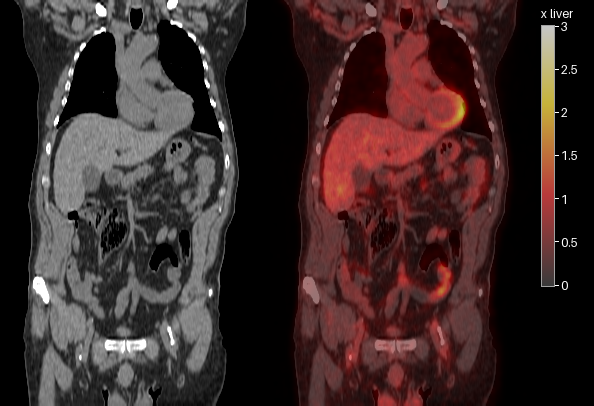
FDG PET/CT, coronal view; left: CT; right: fused PET/CT.
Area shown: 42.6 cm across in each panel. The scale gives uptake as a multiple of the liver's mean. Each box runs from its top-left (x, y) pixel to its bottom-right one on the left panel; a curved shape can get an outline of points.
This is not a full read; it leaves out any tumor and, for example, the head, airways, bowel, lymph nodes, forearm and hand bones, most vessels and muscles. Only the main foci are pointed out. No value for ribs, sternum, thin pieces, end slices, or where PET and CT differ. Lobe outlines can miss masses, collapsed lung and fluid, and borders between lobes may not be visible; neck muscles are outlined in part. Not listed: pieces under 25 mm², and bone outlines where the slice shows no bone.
The plane lies in the middle of the trunk.
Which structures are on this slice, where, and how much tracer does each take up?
[{"structure": "bladder", "location": "(118, 331) to (129, 336)"}, {"structure": "gallbladder", "location": "(82, 166) to (100, 193)", "uptake": "about 0.5 x liver"}, {"structure": "liver", "location": "(54, 112) to (169, 214)", "uptake": "here 1.0 times the whole liver's mean"}, {"structure": "lower lobe of the right lung", "location": "(59, 109) to (75, 124)"}, {"structure": "middle lobe of the right lung", "location": "(64, 81) to (116, 115)", "uptake": "about 0.3 x liver"}, {"structure": "upper lobe of the left lung", "location": "(157, 22) to (220, 136)", "uptake": "about 0.3 x liver"}, {"structure": "upper lobe of the right lung", "location": "(73, 34) to (117, 83)", "uptake": "about 0.3 x liver"}, {"structure": "pancreas", "location": "(122, 166) to (152, 190)", "uptake": "about 0.6 x liver"}, {"structure": "stomach with its contents", "location": "(165, 137) to (190, 168)", "uptake": "about 0.5 x liver"}, {"structure": "right lobe of the thyroid", "location": "(126, 3) to (128, 15)"}, {"structure": "heart muscle", "location": "outline (165, 91) (184, 91) (185, 94) (189, 94) (194, 115) (187, 127) (182, 127) (181, 130) (159, 130) (158, 127) (155, 127) (153, 112) (156, 112) (157, 118) (163, 125) (179, 125) (180, 122) (185, 121) (188, 115) (186, 100) (179, 93) (165, 93)", "uptake": "up to 2.2 x liver"}, {"structure": "right atrium", "location": "(116, 84) to (150, 127)", "uptake": "about 0.7 x liver"}, {"structure": "left ventricle", "location": "(152, 94) to (187, 124)", "uptake": "about 0.8 x liver"}, {"structure": "aorta", "location": "outline (136, 37) (154, 37) (156, 46) (154, 49) (152, 41) (149, 40) (146, 44) (148, 49) (136, 50) (135, 55) (140, 65) (135, 71) (139, 72) (142, 80) (138, 80) (135, 86) (129, 86) (130, 72) (133, 71) (133, 66) (129, 65) (126, 50) (129, 49) (132, 41) (136, 40) and (122, 66) to (126, 80) and (144, 94) to (151, 99) and (141, 53) to (148, 58)", "uptake": "about 0.7 x liver"}, {"structure": "left external iliac or femoral artery", "location": "outline (164, 319) (168, 322) (172, 328) (174, 336) (176, 337) (177, 349) (175, 352) (171, 349) (171, 340) (168, 331) (163, 324)"}, {"structure": "right femoral artery", "location": "(75, 344) to (81, 358)"}, {"structure": "right external iliac or femoral artery", "location": "(87, 319) to (92, 327)"}, {"structure": "left external iliac or femoral vein", "location": "(160, 325) to (169, 349)"}, {"structure": "right external iliac or femoral vein", "location": "(83, 325) to (94, 355)"}, {"structure": "pulmonary artery", "location": "(141, 62) to (159, 80)", "uptake": "about 0.8 x liver"}, {"structure": "left iliopsoas muscle", "location": "(175, 300) to (203, 343)", "uptake": "about 0.3 x liver"}, {"structure": "right iliopsoas muscle", "location": "(51, 297) to (85, 349)", "uptake": "about 0.4 x liver"}, {"structure": "left pubis", "location": "(127, 340) to (145, 352)", "uptake": "about 0.5 x liver"}, {"structure": "left iliac bone", "location": "(210, 290) to (212, 296)"}, {"structure": "right iliac bone", "location": "(33, 278) to (48, 302)", "uptake": "about 0.4 x liver"}, {"structure": "right pubis", "location": "(106, 340) to (124, 352)", "uptake": "about 0.6 x liver"}, {"structure": "left clavicle", "location": "(168, 0) to (176, 8)"}, {"structure": "right clavicle", "location": "(96, 3) to (105, 15)"}, {"structure": "right ribs", "location": "(95, 28) to (105, 33) and (80, 44) to (85, 49) and (75, 53) to (78, 61) and (69, 69) to (72, 74) and (65, 81) to (69, 90) and (62, 97) to (65, 105) and (54, 116) to (58, 127) and (47, 144) to (49, 152)"}, {"structure": "left ribs", "location": "(171, 22) to (181, 27) and (188, 31) to (195, 40) and (199, 47) to (203, 52) and (203, 62) to (206, 71) and (204, 81) to (209, 86) and (210, 100) to (214, 108) and (218, 122) to (223, 130) and (226, 156) to (228, 168)"}]